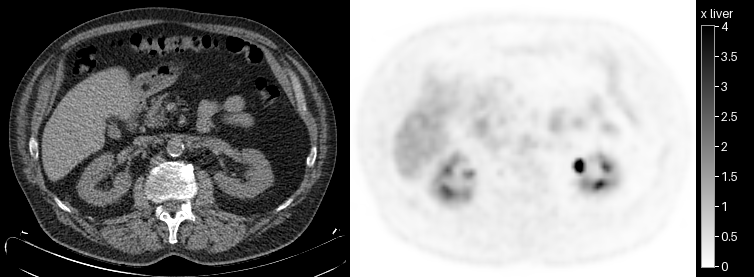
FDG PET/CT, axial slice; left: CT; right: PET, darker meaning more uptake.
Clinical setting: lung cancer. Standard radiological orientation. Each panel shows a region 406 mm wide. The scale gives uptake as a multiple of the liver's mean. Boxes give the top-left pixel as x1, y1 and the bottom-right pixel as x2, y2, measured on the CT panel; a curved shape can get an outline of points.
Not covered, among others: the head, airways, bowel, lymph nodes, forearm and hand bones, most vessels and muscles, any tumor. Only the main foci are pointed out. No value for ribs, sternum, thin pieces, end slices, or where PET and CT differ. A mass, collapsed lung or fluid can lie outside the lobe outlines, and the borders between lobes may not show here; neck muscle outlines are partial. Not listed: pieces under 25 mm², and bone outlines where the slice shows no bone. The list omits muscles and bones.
The slice passes through the abdomen.
Gallbladder: x1=108 y1=125 x2=116 y2=134. The left kidney is at x1=214 y1=148 x2=272 y2=197, about 1.4 x liver. Right kidney x1=77 y1=153 x2=130 y2=205: about 1.5 x liver. Liver x1=41 y1=67 x2=136 y2=180: mean uptake on this slice 0.9 times the whole liver's mean. Pancreas x1=144 y1=94 x2=167 y2=126: about 0.6 x liver. The stomach with its contents is at x1=131 y1=63 x2=179 y2=97, about 0.3 x liver. The aorta is at x1=166 y1=136 x2=184 y2=156, about 0.8 x liver. IVC: x1=134 y1=135 x2=152 y2=144.
Increased uptake in or close to the left kidney lies at x1=224 y1=158 x2=234 y2=173, x1=242 y1=180 x2=256 y2=189 and x1=252 y1=162 x2=260 y2=171; highest among them: peak above the display maximum of 4 x liver. Increased uptake in or close to the right kidney lies at x1=91 y1=186 x2=104 y2=197 and x1=94 y1=166 x2=100 y2=173; highest among them: up to 2.8 x liver.